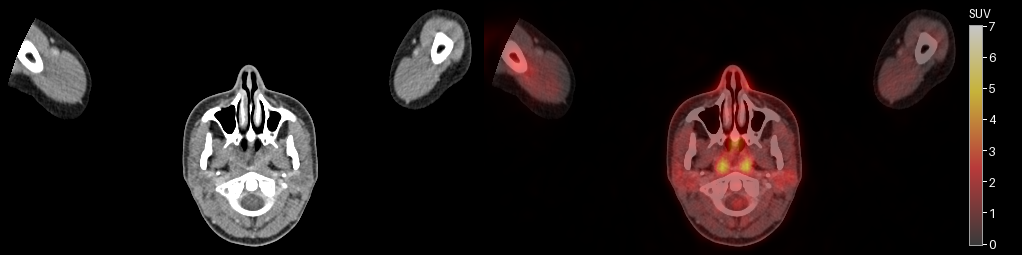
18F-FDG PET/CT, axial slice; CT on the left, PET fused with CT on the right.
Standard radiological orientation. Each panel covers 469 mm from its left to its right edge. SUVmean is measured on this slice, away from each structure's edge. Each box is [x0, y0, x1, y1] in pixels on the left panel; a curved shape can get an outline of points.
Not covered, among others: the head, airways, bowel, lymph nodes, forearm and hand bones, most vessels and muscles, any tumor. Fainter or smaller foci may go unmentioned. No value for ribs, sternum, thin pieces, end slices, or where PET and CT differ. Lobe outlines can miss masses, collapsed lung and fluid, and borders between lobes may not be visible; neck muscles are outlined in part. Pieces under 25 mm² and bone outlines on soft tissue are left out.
Level of the upper cervical spine.
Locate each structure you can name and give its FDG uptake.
| Structure | Location | Uptake |
|---|---|---|
| left humerus | [431, 32, 452, 63] | mean SUV 0.5 |
| right humerus | [18, 41, 42, 72] | mean SUV 2.1 |
| cervical vertebrae (parts of two levels) | [216, 173, 286, 198] and [247, 179, 256, 190] and [233, 205, 269, 215] | mean SUV 1.5 |
A focus of increased uptake lies at the level of the upper neck, near the midline, next to the spine, at [232, 135, 269, 174]; SUV up to 5.0 here.